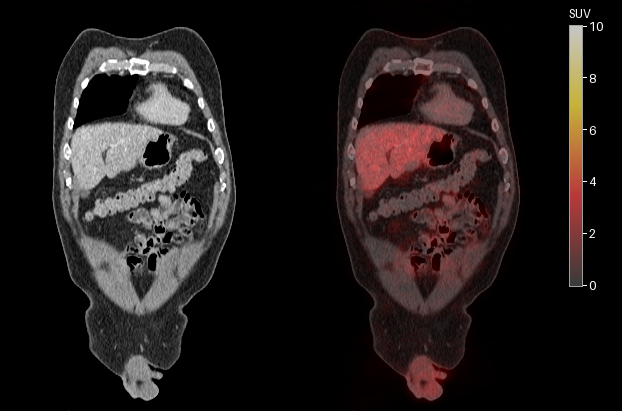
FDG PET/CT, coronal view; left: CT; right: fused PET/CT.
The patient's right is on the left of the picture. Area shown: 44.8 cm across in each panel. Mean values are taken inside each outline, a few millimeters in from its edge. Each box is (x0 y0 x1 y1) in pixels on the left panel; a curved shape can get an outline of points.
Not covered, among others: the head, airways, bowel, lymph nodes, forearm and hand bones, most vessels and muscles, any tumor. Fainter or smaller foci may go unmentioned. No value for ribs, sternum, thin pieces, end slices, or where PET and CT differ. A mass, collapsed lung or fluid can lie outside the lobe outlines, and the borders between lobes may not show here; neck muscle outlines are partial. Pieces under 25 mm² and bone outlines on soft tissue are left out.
The plane lies in the front part of the trunk.
The gallbladder is at (80 190 88 196). Liver (70 124 162 189): SUVmean 2.5. Right middle lobe (73 86 130 127): SUVmean 0.3. Right upper lobe at (89 75 137 89). Stomach, (123 133 173 170), SUVmean 0.9. Right ventricle, (136 83 187 125), SUVmean 1.1. The sternum is at (128 58 148 74). The right ribs are at (82 79 88 87) and (75 98 77 108) and (68 118 72 128) and (64 143 69 157). The left ribs are at (185 81 192 87) and (199 99 202 108) and (208 120 212 130) and (218 148 222 159).